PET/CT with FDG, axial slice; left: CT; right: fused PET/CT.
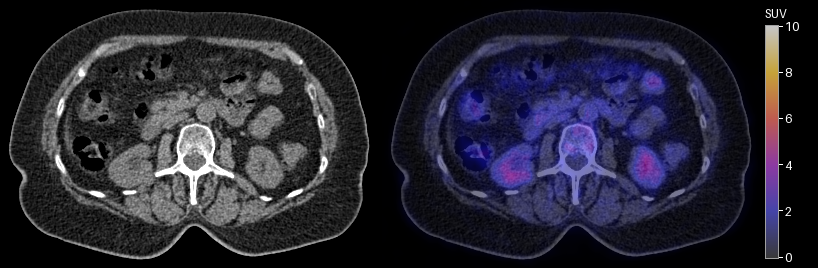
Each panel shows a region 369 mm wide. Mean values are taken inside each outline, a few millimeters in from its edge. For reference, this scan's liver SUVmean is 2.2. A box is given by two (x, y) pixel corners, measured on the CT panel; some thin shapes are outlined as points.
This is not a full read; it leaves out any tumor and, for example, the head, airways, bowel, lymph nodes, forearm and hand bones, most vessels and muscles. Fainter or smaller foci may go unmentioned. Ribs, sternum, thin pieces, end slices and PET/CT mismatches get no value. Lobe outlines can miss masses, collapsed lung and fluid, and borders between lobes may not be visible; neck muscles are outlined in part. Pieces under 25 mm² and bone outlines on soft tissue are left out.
The slice passes through the abdomen.
| Structure | Location | Uptake |
|---|---|---|
| left kidney | (245, 146)-(281, 188) | SUVmean about 2.7, above the liver |
| right kidney | (108, 143)-(151, 187) | SUVmean about 2.8, above the liver |
| pancreas | (155, 100)-(180, 113) | - |
| aorta | (196, 101)-(215, 122) | SUVmean about 2.0, similar to the liver |
| inferior vena cava | (164, 112)-(186, 128) | - |
| left deep back muscles | (201, 178)-(258, 224) | SUVmean about 0.8 |
| right deep back muscles | (129, 178)-(188, 222) | SUVmean about 0.9 |
| left psoas | (219, 138)-(232, 165) | SUVmean about 0.7 |
| right psoas | (158, 135)-(171, 162) | SUVmean about 0.9 |
| vertebra | outline (193, 123) (211, 131) (214, 138) (212, 162) (232, 174) (227, 176) (212, 170) (199, 174) (195, 181) (195, 204) (190, 201) (188, 174) (176, 170) (156, 176) (156, 172) (171, 168) (178, 162) (176, 145) (179, 134) (184, 126) | SUVmean about 2.2 |
| right ribs | (78, 69)-(83, 79) and (58, 98)-(63, 114) and (56, 155)-(64, 171) and (88, 191)-(103, 196) and (124, 191)-(135, 193) | - |
| left ribs | (309, 85)-(312, 97) and (318, 114)-(323, 127) and (321, 157)-(326, 171) and (289, 189)-(301, 196) | - |